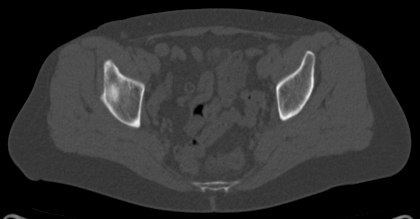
Transverse CT slice, bone window.
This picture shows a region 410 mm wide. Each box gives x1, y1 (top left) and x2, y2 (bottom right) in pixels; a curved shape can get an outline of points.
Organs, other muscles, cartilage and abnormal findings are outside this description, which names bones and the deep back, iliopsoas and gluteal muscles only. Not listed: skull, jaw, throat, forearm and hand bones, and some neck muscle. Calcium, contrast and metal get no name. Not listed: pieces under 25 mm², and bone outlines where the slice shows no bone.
The slice passes through the pelvis.
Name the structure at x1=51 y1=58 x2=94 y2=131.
Right gluteus medius.
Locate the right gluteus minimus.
Outline 85,60 90,61 94,90 114,120 95,113 81,94 80,69.
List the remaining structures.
Left gluteus maximus: outline 365,114 368,115 370,133 362,145 308,157 270,182 251,182 258,168 292,138 327,134
Right ilium and acetabulum: x1=100 y1=60 x2=144 y2=128
Left gluteus minimus: outline 323,51 333,52 330,88 316,110 303,114 319,83 320,55
Sacrum: x1=194 y1=181 x2=237 y2=190
Left gluteus medius: x1=300 y1=49 x2=367 y2=131
Left iliopsoas: x1=268 y1=35 x2=318 y2=79
Right gluteus maximus: outline 52,117 77,131 141,147 163,168 182,178 185,188 168,187 108,157 66,150 52,136
Left ilium: x1=275 y1=51 x2=314 y2=120
Right iliopsoas: x1=97 y1=41 x2=145 y2=77